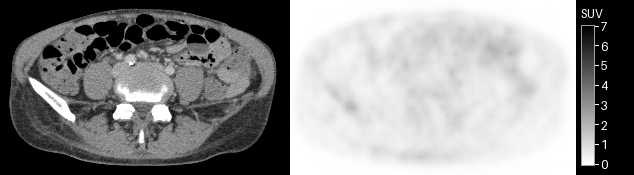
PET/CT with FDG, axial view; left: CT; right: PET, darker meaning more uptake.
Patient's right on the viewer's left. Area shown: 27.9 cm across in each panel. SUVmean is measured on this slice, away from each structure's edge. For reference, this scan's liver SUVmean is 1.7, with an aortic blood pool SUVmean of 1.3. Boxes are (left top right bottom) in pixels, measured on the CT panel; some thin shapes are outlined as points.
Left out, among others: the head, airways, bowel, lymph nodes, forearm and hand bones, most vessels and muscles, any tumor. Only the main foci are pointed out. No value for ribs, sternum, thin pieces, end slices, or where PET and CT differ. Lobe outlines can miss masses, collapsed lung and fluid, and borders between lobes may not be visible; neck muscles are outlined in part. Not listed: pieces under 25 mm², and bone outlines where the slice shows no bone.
Level of the iliac crests.
| Structure | Location | Uptake |
|---|---|---|
| left common iliac artery | (166 66 174 74) | - |
| right common iliac artery | (124 54 136 63) | - |
| left common iliac vein | (137 63 163 71) | - |
| right common iliac vein | (113 63 126 74) | - |
| left deep back muscles | (149 120 208 156) | SUVmean about 0.6 |
| right deep back muscles | (77 117 136 154) | SUVmean about 0.6 |
| left psoas | (175 67 202 100) | SUVmean about 0.6 |
| right psoas | (84 60 112 97) | SUVmean about 0.6 |
| right ilium | outline 29,78 39,81 53,94 62,98 74,115 74,120 58,113 33,88 | SUVmean about 1.4 |
| vertebrae (parts of two levels) | (126 92 160 100) and (113 103 132 119) and (152 104 171 119) and (121 112 131 117) and (152 112 165 119) and (140 132 143 142) | - |